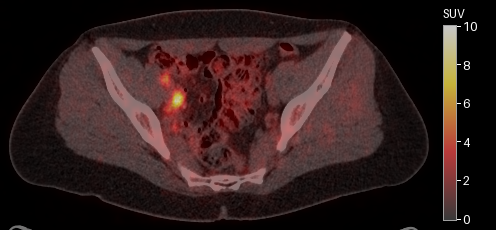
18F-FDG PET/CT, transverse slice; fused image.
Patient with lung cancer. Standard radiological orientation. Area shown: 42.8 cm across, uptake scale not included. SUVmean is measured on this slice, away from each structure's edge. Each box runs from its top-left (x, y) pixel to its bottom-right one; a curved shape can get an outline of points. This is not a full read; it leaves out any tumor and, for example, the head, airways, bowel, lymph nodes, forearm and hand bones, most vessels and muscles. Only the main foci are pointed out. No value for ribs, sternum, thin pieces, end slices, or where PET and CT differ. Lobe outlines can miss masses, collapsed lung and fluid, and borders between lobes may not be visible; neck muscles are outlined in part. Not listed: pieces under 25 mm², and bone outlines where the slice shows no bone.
Pelvis.
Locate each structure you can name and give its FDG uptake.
| Structure | Location | Uptake |
|---|---|---|
| left external iliac artery | (265, 75) to (272, 88) | - |
| right external iliac artery | (165, 78) to (174, 90) | - |
| left external iliac vein | (267, 89) to (278, 104) | - |
| right external iliac vein | (164, 91) to (177, 104) | - |
| left gluteus maximus | outline (372, 115) (377, 120) (380, 137) (371, 150) (307, 168) (277, 188) (265, 185) (265, 177) (287, 155) (322, 138) (351, 131) | SUVmean 0.7 |
| right gluteus maximus | outline (64, 129) (101, 135) (132, 146) (174, 171) (186, 188) (183, 191) (169, 190) (131, 168) (82, 153) (70, 144) | SUVmean 0.6 |
| left gluteus medius | (306, 49) to (372, 136) | SUVmean 1.1 |
| right gluteus medius | (59, 60) to (138, 141) | SUVmean 0.7 |
| left gluteus minimus | outline (347, 46) (355, 46) (358, 51) (345, 85) (328, 105) (319, 107) (319, 100) (332, 84) (339, 57) | SUVmean 1.0 |
| right gluteus minimus | outline (85, 54) (94, 60) (104, 88) (126, 119) (116, 116) (96, 101) (85, 77) (82, 64) | SUVmean 0.7 |
| left iliopsoas | (270, 42) to (337, 97) | SUVmean 0.8 |
| right iliopsoas | (104, 45) to (163, 104) | SUVmean 0.9 |
| left ilium | outline (344, 32) (351, 37) (338, 57) (329, 87) (281, 150) (278, 145) (285, 106) (315, 81) (335, 53) | SUVmean 1.4 |
| right ilium | outline (93, 48) (97, 48) (111, 63) (123, 87) (151, 109) (157, 118) (164, 147) (168, 149) (168, 157) (162, 156) (154, 145) (145, 141) (127, 112) (113, 99) | SUVmean 1.3 |
| sacrum | (181, 166) to (264, 190) | SUVmean 1.3 |
Further areas of uptake in the abdomen or pelvis: (167, 91) to (184, 110); peak SUV 9.3 in this picture.